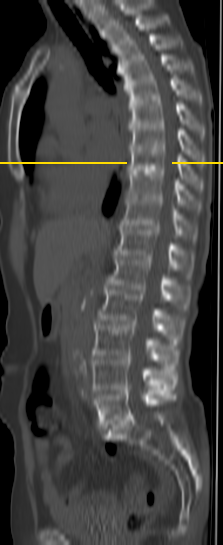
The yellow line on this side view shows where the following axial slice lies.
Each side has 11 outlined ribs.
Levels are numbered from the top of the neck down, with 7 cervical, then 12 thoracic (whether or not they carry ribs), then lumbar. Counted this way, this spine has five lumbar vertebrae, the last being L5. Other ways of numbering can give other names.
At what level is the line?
The line crosses the T9 vertebral body.
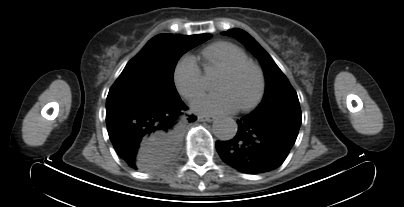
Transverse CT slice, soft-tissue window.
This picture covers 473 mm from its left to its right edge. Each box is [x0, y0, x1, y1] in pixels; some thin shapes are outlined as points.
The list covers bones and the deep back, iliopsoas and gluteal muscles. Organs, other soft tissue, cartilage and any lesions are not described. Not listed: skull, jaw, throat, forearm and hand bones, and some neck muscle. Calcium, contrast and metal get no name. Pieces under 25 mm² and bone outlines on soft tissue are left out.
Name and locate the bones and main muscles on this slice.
Labeled structures:
- Part of T8: [199, 183, 203, 189]
- T9 vertebra: [177, 127, 223, 176]
- Left 4th rib: [273, 57, 285, 72]
- Left 5th rib: [297, 92, 303, 103]
- Left 6th rib: [302, 113, 306, 125]
- Left 7th rib: [295, 134, 302, 146]
- Left 8th rib: [279, 154, 291, 170]
- Left 9th rib: [240, 174, 259, 179]
- Right 4th rib: [114, 63, 124, 77]
- Right 5th rib: [102, 89, 107, 99]
- Right 6th rib: [99, 108, 105, 122]
- Right 7th rib: [103, 129, 108, 141]
- Right 8th rib: [110, 149, 119, 164]
- Right 9th rib: [133, 172, 148, 178]
- Sternum: [185, 21, 214, 33]
- Left humerus: [347, 94, 361, 112]
- Right humerus: [42, 102, 58, 119]
- Left deep back muscles: [205, 172, 236, 185]
- Right deep back muscles: [164, 172, 197, 186]